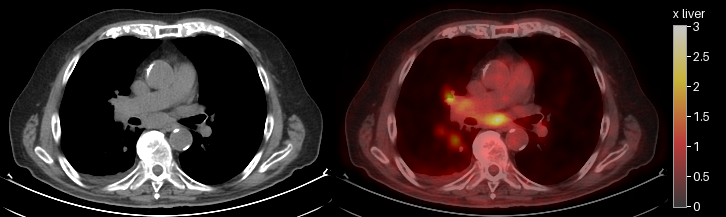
FDG PET/CT, axial slice; left: CT; right: fused PET/CT.
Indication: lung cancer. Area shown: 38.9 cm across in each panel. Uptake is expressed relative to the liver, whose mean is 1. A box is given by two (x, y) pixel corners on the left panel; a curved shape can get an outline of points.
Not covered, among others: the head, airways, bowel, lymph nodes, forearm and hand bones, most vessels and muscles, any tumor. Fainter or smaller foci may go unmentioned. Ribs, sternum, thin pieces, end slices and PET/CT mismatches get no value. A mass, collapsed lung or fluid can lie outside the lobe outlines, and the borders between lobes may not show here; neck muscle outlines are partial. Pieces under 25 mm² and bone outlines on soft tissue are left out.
Thoracic level.
The lower lobe of the left lung is at (180, 133)-(255, 183), about 0.3 x liver. Lower lobe of the right lung (61, 118)-(142, 174): about 0.4 x liver. Middle lobe of the right lung at (73, 88)-(112, 115). Upper lobe of the left lung (175, 37)-(265, 151): about 0.2 x liver. Upper lobe of the right lung, (60, 37)-(160, 129), about 0.2 x liver. Aorta (147, 60)-(174, 86) and (170, 128)-(192, 150): about 0.8 x liver. Pulmonary artery, (123, 64)-(195, 116) and (201, 125)-(211, 136), about 0.9 x liver. The left paraspinal muscles are at (161, 184)-(191, 198), about 0.4 x liver. The right paraspinal muscles are at (124, 183)-(152, 197). Left scapula at outline (289, 145) (290, 150) (283, 157) (265, 169) (260, 170) (261, 166) (274, 153) (283, 150). The right scapula is at (35, 147)-(52, 163). Sternum: (154, 25)-(182, 37). Vertebrae (parts of two levels): (131, 135)-(183, 188) and (152, 179)-(162, 191). Right ribs: (101, 33)-(105, 37) and (63, 56)-(77, 83) and (52, 116)-(60, 141) and outline (57, 153) (61, 154) (77, 174) (82, 186) (66, 173) (58, 160) and outline (140, 162) (142, 162) (143, 170) (125, 188) (102, 191) (104, 187) (108, 187) (127, 177) (138, 167). Left ribs at (223, 32)-(242, 45) and (258, 68)-(268, 91) and (264, 117)-(272, 139) and (241, 153)-(260, 179) and outline (173, 163) (189, 178) (210, 189) (202, 190) (189, 187) (173, 171).
There is a focus of increased uptake in the chest, near the midline, next to the pulmonary artery (up to 2.8 x liver), at (143, 113)-(172, 126). A focus of increased uptake lies in the chest, right of the midline, next to the middle lobe of the right lung and the upper lobe of the right lung, at (109, 92)-(122, 104); up to 2.4 x liver. A focus of increased uptake lies in the right lung field, in or next to the lower lobe of the right lung, at (115, 136)-(123, 145); up to 1.8 x liver.